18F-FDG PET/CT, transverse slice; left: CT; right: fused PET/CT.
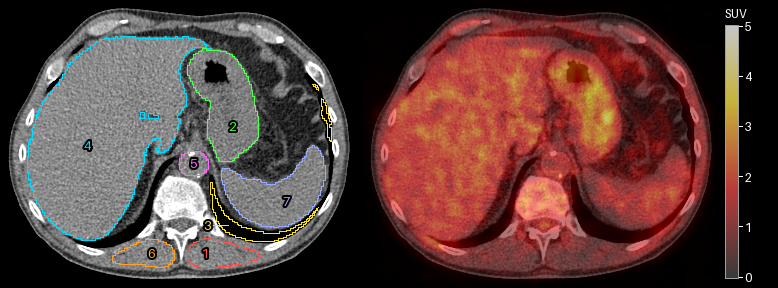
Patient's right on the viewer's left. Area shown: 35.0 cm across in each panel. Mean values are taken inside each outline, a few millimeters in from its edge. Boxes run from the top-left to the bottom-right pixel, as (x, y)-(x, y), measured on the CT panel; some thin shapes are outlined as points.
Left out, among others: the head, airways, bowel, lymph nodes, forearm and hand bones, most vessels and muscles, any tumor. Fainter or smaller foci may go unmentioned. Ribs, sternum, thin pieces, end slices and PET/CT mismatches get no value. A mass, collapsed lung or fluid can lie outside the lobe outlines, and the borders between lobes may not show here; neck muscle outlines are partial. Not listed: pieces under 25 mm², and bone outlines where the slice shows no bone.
Lower chest and upper abdomen.
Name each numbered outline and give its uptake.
1: left deep back muscles, SUVmean 0.8
2: stomach, SUVmean 2.4; in or next to it: peak SUV 4.2 in this picture
3: left lower lobe
4: liver, SUVmean 2.0
5: aorta, SUVmean 1.5, below the liver
6: right deep back muscles, SUVmean 0.9
7: spleen, SUVmean 1.5, below the liver
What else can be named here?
Right lower lobe: outline (152, 191) (148, 220) (137, 234) (111, 246) (90, 244) (115, 238) (131, 228) (144, 214)
Inferior vena cava: (153, 139)-(160, 147)
Vertebra: (153, 176)-(206, 224) and (167, 227)-(195, 258); SUVmean 2.0
Right ribs: (27, 108)-(34, 124) and (19, 144)-(24, 160) and (28, 201)-(43, 220) and (138, 218)-(158, 237) and (78, 244)-(101, 254)
Left ribs: (308, 65)-(323, 86) and (329, 107)-(335, 121) and (332, 139)-(338, 155) and (319, 193)-(332, 214) and (204, 214)-(223, 235) and (266, 241)-(286, 249)